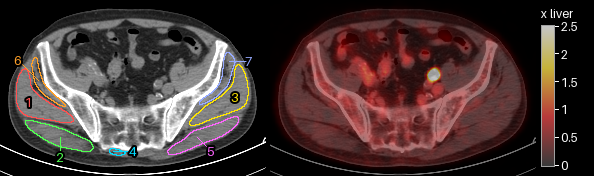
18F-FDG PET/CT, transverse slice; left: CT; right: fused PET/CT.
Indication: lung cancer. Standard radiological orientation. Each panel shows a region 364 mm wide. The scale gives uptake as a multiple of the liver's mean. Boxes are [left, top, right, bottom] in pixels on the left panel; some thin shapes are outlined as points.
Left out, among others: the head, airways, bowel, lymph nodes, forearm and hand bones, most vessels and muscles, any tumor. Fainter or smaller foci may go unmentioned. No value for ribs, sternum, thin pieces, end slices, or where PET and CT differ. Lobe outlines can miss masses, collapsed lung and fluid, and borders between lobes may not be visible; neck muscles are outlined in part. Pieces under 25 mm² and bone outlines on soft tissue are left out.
The slice passes through the pelvis.
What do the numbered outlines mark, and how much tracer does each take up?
1: right gluteus medius, about 0.3 x liver
2: right gluteus maximus, about 0.3 x liver
3: left gluteus medius, about 0.2 x liver
4: right paraspinal muscles
5: left gluteus maximus, about 0.3 x liver
6: right gluteus minimus, about 0.3 x liver
7: left gluteus minimus, about 0.2 x liver
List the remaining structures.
Left iliac artery: [154, 80, 161, 87]
Right iliac artery: [85, 58, 107, 79]
Left iliac vein: [161, 83, 172, 94]
Right iliac vein: [93, 75, 102, 86]
Left paraspinal muscles: [142, 150, 154, 156]
Left iliopsoas muscle: [169, 48, 215, 91]; about 0.2 x liver
Right iliopsoas muscle: [52, 57, 91, 90]; about 0.4 x liver
Left iliac bone: outline 217,40 227,45 218,82 213,90 195,103 175,136 169,141 166,138 166,124 171,99 192,88 207,75 216,55; about 0.5 x liver
Right iliac bone: outline 41,42 48,43 50,62 59,80 90,97 90,106 96,121 95,138 92,139 88,135 69,105 47,88 40,53 36,47; about 0.6 x liver
Sacrum: [91, 100, 170, 152]; about 0.5 x liver
There is also increased uptake at [158, 69, 169, 80] (peak above the display maximum of 2.5 x liver), outside the named organs.